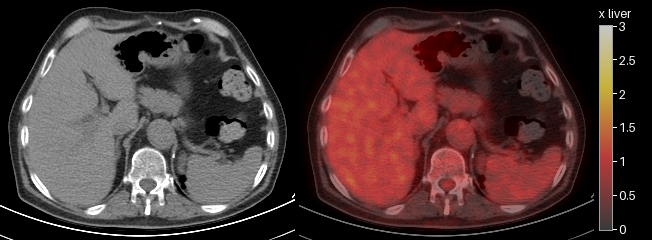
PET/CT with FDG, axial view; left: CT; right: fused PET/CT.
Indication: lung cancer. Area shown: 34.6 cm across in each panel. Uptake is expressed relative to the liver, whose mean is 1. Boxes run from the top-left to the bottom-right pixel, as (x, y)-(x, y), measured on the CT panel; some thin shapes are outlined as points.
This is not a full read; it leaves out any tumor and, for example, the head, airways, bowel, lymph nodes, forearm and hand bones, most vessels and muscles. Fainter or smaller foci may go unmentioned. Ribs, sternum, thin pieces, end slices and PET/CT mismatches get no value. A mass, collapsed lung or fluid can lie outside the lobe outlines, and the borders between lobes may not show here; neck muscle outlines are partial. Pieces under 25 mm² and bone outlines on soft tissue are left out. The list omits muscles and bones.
The slice passes through the abdomen.
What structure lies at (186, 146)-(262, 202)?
Spleen, mean uptake 0.8 times the liver's.
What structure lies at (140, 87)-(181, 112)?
Pancreas, mean uptake 0.7 times the liver's.
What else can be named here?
Inferior vena cava: (111, 121)-(131, 134)
Right adrenal gland: (115, 136)-(121, 158)
Aorta: (147, 119)-(174, 148); mean uptake 0.8 times the liver's
Liver: (28, 30)-(137, 204); mean uptake on this slice 1.0 times the whole liver's mean
Stomach: (114, 28)-(181, 75) and (174, 76)-(191, 97); mean uptake 0.5 times the liver's
Portal and splenic vein: (100, 103)-(108, 113)